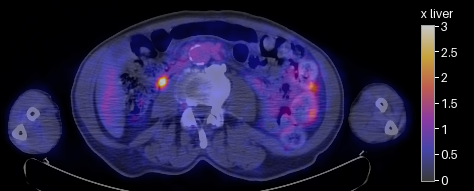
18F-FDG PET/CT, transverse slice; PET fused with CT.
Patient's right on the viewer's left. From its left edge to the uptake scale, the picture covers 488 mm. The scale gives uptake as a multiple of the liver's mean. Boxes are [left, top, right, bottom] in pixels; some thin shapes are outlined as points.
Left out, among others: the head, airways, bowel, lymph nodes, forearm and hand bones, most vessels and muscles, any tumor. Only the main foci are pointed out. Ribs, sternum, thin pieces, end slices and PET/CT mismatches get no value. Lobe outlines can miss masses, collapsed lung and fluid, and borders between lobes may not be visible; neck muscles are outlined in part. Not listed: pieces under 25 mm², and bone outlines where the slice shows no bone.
The slice passes through the abdomen.
Gallbladder: [113, 47, 125, 66]. The liver is at [96, 57, 123, 135], here 0.8 times the whole liver's mean. Aorta [188, 44, 209, 65]: about 0.9 x liver. Left paraspinal muscles, [209, 127, 261, 167], about 0.3 x liver. Right paraspinal muscles [146, 127, 196, 165]: about 0.4 x liver. The left psoas muscle is at [230, 77, 253, 119], about 0.3 x liver. Right psoas muscle, [152, 81, 175, 116], about 0.4 x liver. Vertebrae (parts of two levels): [187, 71, 226, 125] and [181, 109, 191, 125] and [186, 115, 195, 125] and [207, 115, 216, 124] and [199, 130, 206, 147].
There is also increased uptake at [158, 77, 166, 86] (peak above the display maximum of 3 x liver).